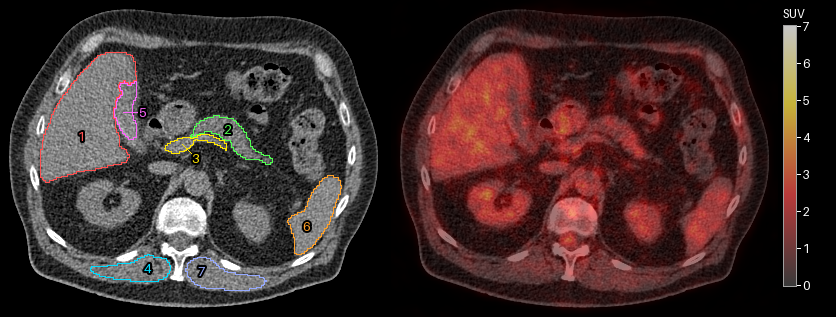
PET/CT with FDG, axial slice; CT on the left, PET fused with CT on the right.
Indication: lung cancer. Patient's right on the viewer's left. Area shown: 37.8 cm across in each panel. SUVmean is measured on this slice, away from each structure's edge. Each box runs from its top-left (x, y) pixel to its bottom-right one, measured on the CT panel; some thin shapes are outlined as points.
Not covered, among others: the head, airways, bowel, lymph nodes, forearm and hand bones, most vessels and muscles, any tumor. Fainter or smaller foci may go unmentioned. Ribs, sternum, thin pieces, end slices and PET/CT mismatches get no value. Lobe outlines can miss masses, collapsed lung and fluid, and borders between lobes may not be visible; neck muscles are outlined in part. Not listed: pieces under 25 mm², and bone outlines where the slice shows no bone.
Abdominal level.
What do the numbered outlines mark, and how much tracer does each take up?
1: liver, SUVmean 2.4
2: pancreas, SUVmean 1.7
3: portal and splenic vein, SUVmean 1.9
4: right deep back muscles, SUVmean 1.0
5: gallbladder, SUVmean 1.2
6: spleen, SUVmean 2.0
7: left deep back muscles, SUVmean 1.1
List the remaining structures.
Left adrenal gland: (237, 163) to (247, 168)
Left kidney: (233, 201) to (269, 241); SUVmean 2.3
Right kidney: (77, 180) to (141, 225); SUVmean 2.4
Stomach: (162, 100) to (196, 130); SUVmean 2.1
Aorta: (184, 171) to (209, 196); SUVmean 1.9
Inferior vena cava: (148, 161) to (176, 174); SUVmean 1.8
Vertebrae (parts of two levels): (160, 198) to (204, 217) and (162, 243) to (166, 251) and outline (168, 248) (179, 252) (188, 248) (195, 251) (184, 258) (181, 266) (183, 279) (179, 281) (171, 277) (176, 270) (176, 263) (170, 254) (165, 253) (165, 249)
Right ribs: (56, 77) to (69, 93) and (37, 117) to (42, 134) and (31, 168) to (38, 190) and (48, 229) to (66, 247) and (117, 251) to (136, 261)
Left ribs: (341, 105) to (349, 124) and (348, 146) to (355, 164) and (336, 195) to (347, 216) and (291, 252) to (312, 265) and (220, 260) to (238, 268)